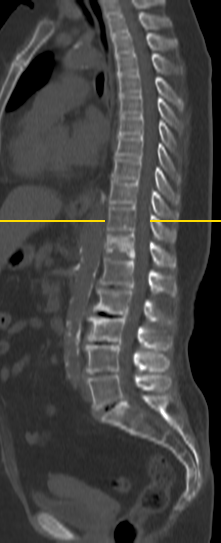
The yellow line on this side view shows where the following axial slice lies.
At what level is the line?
The line runs through the body of T11.
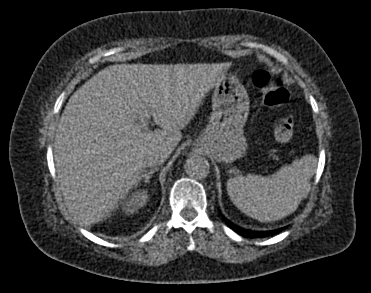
Axial CT, soft-tissue window.
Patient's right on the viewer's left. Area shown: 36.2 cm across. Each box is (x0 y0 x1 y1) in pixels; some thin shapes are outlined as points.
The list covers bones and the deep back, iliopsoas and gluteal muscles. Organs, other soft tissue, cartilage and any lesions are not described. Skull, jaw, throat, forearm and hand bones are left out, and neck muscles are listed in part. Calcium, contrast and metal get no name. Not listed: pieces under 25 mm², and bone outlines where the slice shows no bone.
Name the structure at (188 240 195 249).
Part of T10.
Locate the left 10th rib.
At (256 233 287 245).
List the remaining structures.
Left 9th rib: (316 150 324 183)
Left deep back muscles: (196 232 246 260)
T11 vertebra: (166 178 213 233)
Right 9th rib: (47 149 53 177)
Right 10th rib: (82 230 118 246)
Right 11th rib: (141 227 155 241)
Left 11th rib: (224 226 240 240)
Right deep back muscles: (133 232 184 262)
Right 8th rib: (54 93 63 112)
Left 8th rib: (310 96 317 112)